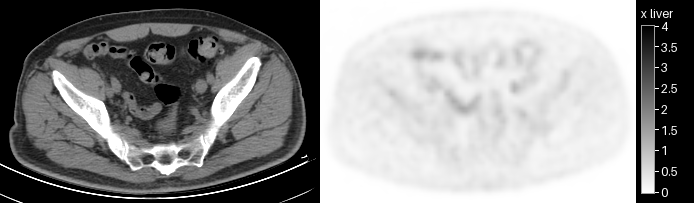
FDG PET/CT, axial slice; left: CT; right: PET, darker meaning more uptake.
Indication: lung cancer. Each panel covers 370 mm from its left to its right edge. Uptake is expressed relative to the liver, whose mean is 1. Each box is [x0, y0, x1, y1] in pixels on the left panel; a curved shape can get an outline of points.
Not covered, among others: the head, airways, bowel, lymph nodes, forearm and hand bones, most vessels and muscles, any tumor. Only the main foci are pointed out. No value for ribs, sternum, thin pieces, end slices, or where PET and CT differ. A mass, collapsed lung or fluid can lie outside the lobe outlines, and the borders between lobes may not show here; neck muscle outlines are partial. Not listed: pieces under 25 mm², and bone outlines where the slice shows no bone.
The slice passes through the pelvis.
The left iliac artery is at [206, 74, 212, 83]. The right iliac artery is at [106, 86, 111, 95] and [111, 79, 116, 84]. Left iliac vein at [195, 79, 206, 93]. The right iliac vein is at [112, 82, 120, 93]. Left deep back muscles at [180, 168, 191, 174]. The right deep back muscles are at [140, 168, 158, 176]. The left gluteus maximus is at [204, 129, 282, 172], mean uptake 0.2 times the liver's. The right gluteus maximus is at [35, 137, 131, 179], mean uptake 0.2 times the liver's. Left gluteus medius, [233, 67, 288, 136], mean uptake 0.3 times the liver's. Right gluteus medius, [25, 84, 91, 143], mean uptake 0.3 times the liver's. The left gluteus minimus is at outline 268,62 275,63 277,67 265,89 245,111 239,112 238,105 253,88 263,66, mean uptake 0.4 times the liver's. The right gluteus minimus is at outline 40,76 50,81 58,95 80,115 86,126 76,124 50,103 37,82, mean uptake 0.4 times the liver's. Left iliopsoas [212, 43, 259, 89]: mean uptake 0.3 times the liver's. Right iliopsoas [50, 61, 104, 98]: mean uptake 0.3 times the liver's. Left ilium outline 252,58 259,60 252,87 218,128 214,139 207,146 204,137 213,118 214,99: mean uptake 0.5 times the liver's. The right ilium is at outline 54,71 103,104 109,126 121,141 123,152 116,154 108,142 68,105 54,83, mean uptake 0.6 times the liver's. The sacrum is at [123, 136, 207, 174], mean uptake 0.4 times the liver's.